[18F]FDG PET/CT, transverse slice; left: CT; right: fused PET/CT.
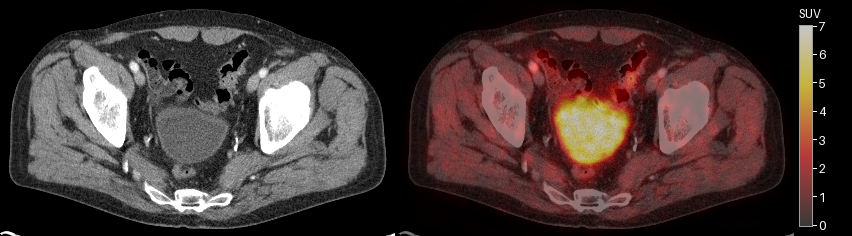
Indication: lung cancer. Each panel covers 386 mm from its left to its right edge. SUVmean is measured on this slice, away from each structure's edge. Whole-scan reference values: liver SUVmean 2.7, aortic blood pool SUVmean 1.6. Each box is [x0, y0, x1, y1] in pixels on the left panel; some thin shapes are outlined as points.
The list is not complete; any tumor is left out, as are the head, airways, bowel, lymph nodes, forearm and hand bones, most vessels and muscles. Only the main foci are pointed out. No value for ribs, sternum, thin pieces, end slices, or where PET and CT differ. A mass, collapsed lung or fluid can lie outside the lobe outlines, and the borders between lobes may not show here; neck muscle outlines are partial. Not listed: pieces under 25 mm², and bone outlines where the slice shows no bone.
Pelvic level.
Bladder, [157, 106, 227, 161], SUV up to 6.9 here. The left external iliac or femoral artery is at [258, 68, 268, 76]. Right external iliac artery: [129, 60, 137, 70]. Left external iliac or femoral vein: [247, 73, 260, 90]. Right external iliac vein at [135, 71, 145, 85]. Left gluteus maximus [232, 153, 362, 212]: mean SUV 0.9. Right gluteus maximus, outline 35,137 69,149 87,162 134,183 148,199 148,207 140,209 109,193 38,175 30,159 30,146, mean SUV 0.9. Left gluteus medius, [287, 88, 362, 159], mean SUV 1.1. Right gluteus medius [32, 74, 74, 144]: mean SUV 1.2. Left gluteus minimus outline 326,80 334,83 334,104 328,122 309,141 292,147 314,116 321,86: mean SUV 1.1. The right gluteus minimus is at outline 63,65 71,71 72,95 80,112 97,129 102,141 86,135 61,110 56,93 56,73, mean SUV 1.2. Left iliopsoas muscle [264, 57, 319, 85]: mean SUV 0.9. Right iliopsoas muscle, [75, 46, 131, 92], mean SUV 1.0. Left iliac bone and acetabulum, [258, 80, 309, 152], mean SUV 0.8. The right iliac bone is at [83, 66, 126, 145], mean SUV 1.0. Sacrum, [146, 183, 231, 212], mean SUV 0.6.